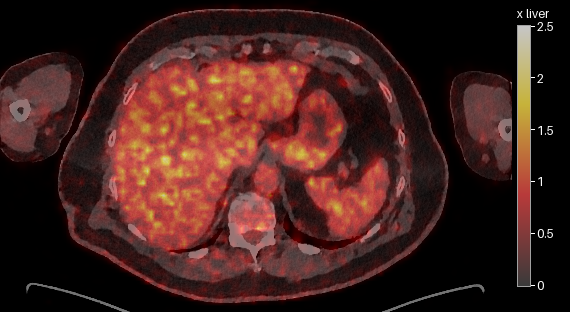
18F-FDG PET/CT, transverse slice; PET fused with CT.
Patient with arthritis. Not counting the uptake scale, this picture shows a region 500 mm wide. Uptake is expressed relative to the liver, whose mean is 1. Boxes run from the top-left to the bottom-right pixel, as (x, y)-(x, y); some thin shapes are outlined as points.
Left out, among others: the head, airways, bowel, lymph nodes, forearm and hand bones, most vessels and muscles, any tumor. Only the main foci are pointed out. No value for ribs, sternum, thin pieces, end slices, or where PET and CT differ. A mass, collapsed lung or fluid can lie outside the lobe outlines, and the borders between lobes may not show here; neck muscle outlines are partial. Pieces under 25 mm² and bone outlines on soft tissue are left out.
Lower chest and upper abdomen.
Outlined structures:
Liver: (112, 60)-(307, 246); here 1.0 times the whole liver's mean
Left lower lobe: outline (287, 216) (292, 226) (308, 238) (321, 242) (352, 241) (344, 246) (327, 247) (323, 244) (295, 240) (284, 228) (284, 219)
Spleen: (305, 161)-(389, 238); mean uptake 0.9 times the liver's
Stomach: (272, 87)-(347, 169); mean uptake 0.8 times the liver's
Aorta: (253, 162)-(278, 191); mean uptake 0.8 times the liver's
Inferior vena cava: (222, 146)-(249, 166); mean uptake 1.0 times the liver's
Portal and splenic vein: (341, 167)-(347, 175)
Left deep back muscles: (261, 248)-(327, 276); mean uptake 0.3 times the liver's
Right deep back muscles: (177, 251)-(248, 278); mean uptake 0.4 times the liver's
Left humerus: (499, 118)-(511, 140)
Right humerus: (9, 98)-(29, 120); mean uptake 0.1 times the liver's
Vertebra: (227, 198)-(275, 269); mean uptake 0.7 times the liver's
Right ribs: (123, 84)-(136, 104) and (109, 130)-(114, 147) and (111, 179)-(117, 198) and (129, 225)-(145, 240) and (188, 248)-(208, 257)
Left ribs: (380, 82)-(391, 101) and (398, 130)-(404, 146) and (397, 177)-(404, 196) and (360, 225)-(379, 241) and (297, 244)-(320, 253)